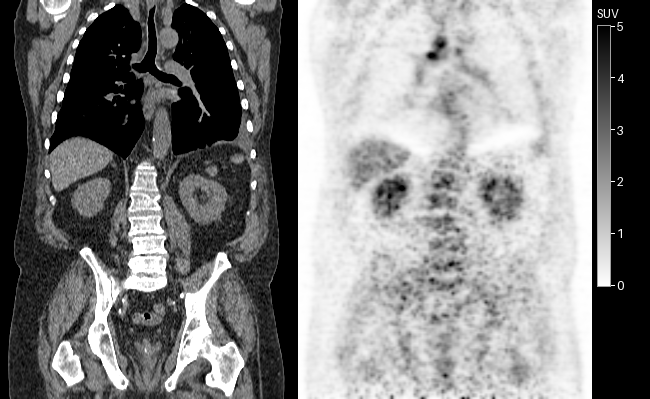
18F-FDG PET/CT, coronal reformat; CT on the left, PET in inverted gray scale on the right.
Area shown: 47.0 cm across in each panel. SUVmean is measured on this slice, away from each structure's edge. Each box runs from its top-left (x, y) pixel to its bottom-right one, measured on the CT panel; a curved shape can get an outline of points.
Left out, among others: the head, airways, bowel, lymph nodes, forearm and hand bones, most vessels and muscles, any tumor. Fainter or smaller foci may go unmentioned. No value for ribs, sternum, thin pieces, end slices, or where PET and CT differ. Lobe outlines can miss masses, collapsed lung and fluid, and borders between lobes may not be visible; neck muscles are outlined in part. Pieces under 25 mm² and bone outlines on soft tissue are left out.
The plane lies in the back part of the trunk.
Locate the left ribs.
At (185, 0) to (196, 5) and (207, 11) to (214, 18) and (219, 28) to (224, 33) and (227, 41) to (231, 50) and (231, 60) to (236, 68) and (237, 81) to (242, 89) and (241, 99) to (247, 108) and (248, 122) to (251, 132) and (251, 150) to (254, 158) and (251, 180) to (254, 188).
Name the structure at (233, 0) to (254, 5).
Left humerus.
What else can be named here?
Right psoas: (111, 199) to (126, 239); SUVmean 1.2
Left kidney: (178, 174) to (226, 224); SUVmean 2.8, above the liver
Right upper lobe: (70, 6) to (140, 78); SUVmean 0.5, well below the liver
Vertebrae (parts of six levels): (138, 163) to (153, 168) and (131, 170) to (156, 190) and (129, 193) to (159, 211) and (128, 215) to (163, 235) and (131, 236) to (165, 254) and (129, 257) to (165, 274); SUVmean 2.6
Right gluteus medius: (48, 259) to (89, 349); SUVmean 1.2
Left upper lobe: (171, 4) to (239, 102) and (184, 88) to (190, 93); SUVmean 0.4, well below the liver
Aorta: (152, 107) to (170, 158) and (160, 28) to (177, 48); SUVmean 1.6, below the liver
Left gluteus minimus: (205, 292) to (225, 338); SUVmean 1.2
Left femur: (190, 333) to (243, 396); SUVmean 1.3
Left atrium: (147, 94) to (155, 98)
Right lower lobe: (49, 73) to (143, 158); SUVmean 0.4, well below the liver
Right scapula: (53, 11) to (65, 20)
Right ribs: (105, 4) to (114, 10) and (87, 13) to (97, 20) and (79, 28) to (85, 33) and (72, 39) to (78, 48) and (67, 56) to (71, 63) and (63, 73) to (69, 81) and (57, 92) to (62, 102) and (51, 112) to (55, 123) and (45, 139) to (48, 149) and (45, 169) to (49, 177) and (50, 195) to (55, 203)
Sacrum: (123, 275) to (165, 291) and (112, 279) to (118, 297); SUVmean 2.7
Right ilium, acetabulum and ischium: outline (83, 247) (90, 249) (99, 269) (105, 273) (110, 281) (111, 304) (105, 321) (111, 337) (118, 370) (127, 380) (125, 389) (119, 389) (114, 385) (103, 366) (103, 362) (92, 351) (88, 342) (88, 330) (95, 317) (97, 292) (92, 270) (79, 252); SUVmean 1.7
Liver: (50, 139) to (112, 190); SUVmean 2.0
Right humerus: (40, 0) to (70, 14); SUVmean 0.8
Right gluteus minimus: outline (90, 300) (93, 300) (93, 312) (86, 331) (80, 338) (68, 342) (68, 339) (80, 329); SUVmean 1.0
Pulmonary artery: (166, 62) to (192, 83); SUVmean 1.8, similar to the liver
Right femur: (52, 341) to (82, 385); SUVmean 1.2
Left ilium, acetabulum and ischium: outline (223, 251) (229, 267) (212, 283) (204, 302) (204, 316) (210, 332) (205, 336) (199, 336) (193, 341) (195, 359) (186, 363) (177, 375) (173, 389) (166, 391) (164, 382) (167, 377) (173, 374) (176, 368) (178, 348) (180, 347) (180, 339) (182, 338) (186, 321) (185, 296) (187, 292) (192, 294) (203, 286) (213, 271) (218, 253); SUVmean 1.7
Left iliopsoas: (187, 268) to (208, 289); SUVmean 1.1
Right kidney: (70, 178) to (110, 216); SUVmean 3.4, above the liver
Left psoas: (163, 195) to (188, 271); SUVmean 1.1
Left lower lobe: (172, 90) to (240, 154); SUVmean 0.5, well below the liver
Left gluteus medius: (219, 268) to (252, 340); SUVmean 1.1
Increased uptake in or close to the left kidney lies at (186, 195) to (188, 199) and (189, 180) to (196, 188); highest among them: peak SUV 4.7 in this picture. On PET there is increased uptake at (79, 189) to (85, 196), (89, 193) to (94, 198) and (90, 182) to (107, 190), in or next to the right kidney (brightest of these: peak above SUV 5, the top of the scale).
Focal uptake in the right lung field, in or next to the right upper lobe, at (128, 37) to (147, 59): peak above SUV 5, the top of the scale.